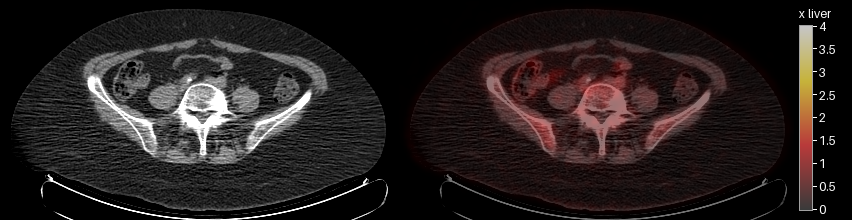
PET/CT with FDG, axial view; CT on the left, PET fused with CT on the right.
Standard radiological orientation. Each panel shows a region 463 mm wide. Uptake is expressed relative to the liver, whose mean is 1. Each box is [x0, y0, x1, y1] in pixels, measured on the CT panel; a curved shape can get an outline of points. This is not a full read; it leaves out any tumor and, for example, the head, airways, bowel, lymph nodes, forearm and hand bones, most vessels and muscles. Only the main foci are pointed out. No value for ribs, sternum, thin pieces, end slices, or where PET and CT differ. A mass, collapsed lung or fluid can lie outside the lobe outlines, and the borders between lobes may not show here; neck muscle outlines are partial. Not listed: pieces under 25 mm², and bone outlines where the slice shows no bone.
Level of the iliac crests.
Left common iliac artery: [218, 76, 226, 84]. Right iliac artery: [181, 73, 196, 82]. Left common iliac vein: [205, 76, 224, 87]. Right common iliac vein at [179, 82, 187, 90]. Left deep back muscles, [208, 134, 243, 163], mean uptake 0.3 times the liver's. Right deep back muscles [161, 128, 197, 162]: mean uptake 0.3 times the liver's. Left gluteus medius at outline 300,112 303,112 303,116 298,123 280,134 272,134 293,115. Right gluteus medius, outline 92,97 100,100 123,119 135,132 137,141 132,141 104,120 93,107, mean uptake 0.3 times the liver's. The left psoas is at [232, 87, 257, 111], mean uptake 0.4 times the liver's. The right psoas is at [149, 85, 178, 108], mean uptake 0.4 times the liver's. Right iliacus at [119, 105, 141, 116]. The left ilium is at outline 307,92 311,93 302,107 276,125 250,150 248,138 256,124 284,112, mean uptake 0.7 times the liver's. Right ilium outline 94,75 115,105 127,114 151,123 156,143 153,154 144,149 133,127 88,87 88,78: mean uptake 0.8 times the liver's. Vertebra, outline 197,84 207,84 217,89 223,97 226,109 236,116 234,120 226,120 208,128 204,154 200,153 198,134 187,124 186,117 173,115 186,91, mean uptake 0.7 times the liver's.